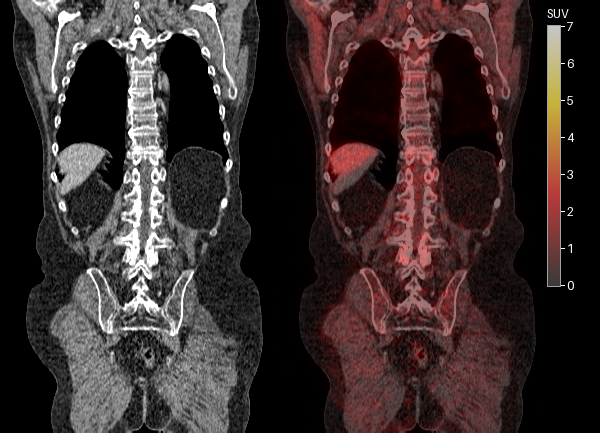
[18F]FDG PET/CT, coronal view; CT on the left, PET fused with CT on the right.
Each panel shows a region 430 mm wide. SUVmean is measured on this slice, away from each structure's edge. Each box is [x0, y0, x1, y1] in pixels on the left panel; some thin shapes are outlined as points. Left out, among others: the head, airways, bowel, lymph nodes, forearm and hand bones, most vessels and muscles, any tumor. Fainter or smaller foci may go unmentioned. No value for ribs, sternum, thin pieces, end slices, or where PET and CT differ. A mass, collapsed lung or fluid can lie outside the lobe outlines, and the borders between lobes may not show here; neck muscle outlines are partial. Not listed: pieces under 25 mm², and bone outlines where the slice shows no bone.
The plane lies in the back part of the trunk.
| Structure | Location | Uptake |
|---|---|---|
| liver | [58, 144, 103, 194] | SUVmean 1.6 |
| left lower lobe | [160, 52, 226, 160] | SUVmean 0.2 |
| right lower lobe | [56, 43, 126, 185] | SUVmean 0.3 |
| left upper lobe | [164, 36, 204, 70] | SUVmean 0.3 |
| right upper lobe | [89, 43, 100, 48] | - |
| aorta | [162, 75, 168, 89] | - |
| left deep back muscles | [140, 0, 159, 31] and [158, 251, 180, 284] | SUVmean 0.9 |
| right deep back muscles | [113, 0, 133, 36] and [103, 255, 128, 295] | SUVmean 1.0 |
| left gluteus maximus | [157, 307, 234, 432] | SUVmean 0.7 |
| right gluteus maximus | [51, 304, 128, 432] | SUVmean 0.8 |
| left gluteus medius | [186, 283, 199, 314] | SUVmean 0.7 |
| right gluteus medius | [75, 272, 97, 308] | SUVmean 0.7 |
| left ilium | [165, 270, 192, 333] | SUVmean 1.2 |
| right ilium | [87, 268, 114, 329] | SUVmean 1.2 |
| sacrum | [108, 291, 173, 335] | SUVmean 0.7 |
| right humerus | [32, 0, 55, 8] | - |
| left scapula | outline 207,2 212,2 214,6 214,16 215,17 215,20 217,22 217,27 219,30 219,33 222,39 222,44 223,45 223,53 224,54 224,63 225,64 225,68 227,69 227,72 229,76 231,77 233,81 233,85 236,90 236,93 235,94 235,96 234,96 233,98 232,98 231,96 229,96 229,79 223,68 223,47 222,46 222,43 221,42 221,39 220,38 220,36 218,33 217,26 215,22 212,20 211,17 209,16 209,15 207,14 206,12 202,12 201,10 198,10 197,8 192,8 193,6 202,6 203,4 206,4 | SUVmean 0.9 |
| right scapula | outline 60,9 65,9 68,13 78,16 75,16 72,20 65,21 59,30 53,66 53,80 56,89 53,91 51,87 52,64 59,27 58,15 and [53, 0, 59, 8] | SUVmean 0.9 |
| vertebrae (parts of 17 levels) | [134, 2, 138, 8] and [134, 15, 139, 23] and [129, 28, 147, 40] and [142, 37, 155, 48] and [122, 41, 135, 50] and [129, 56, 152, 72] and [130, 75, 152, 89] and [129, 90, 153, 104] and [129, 105, 156, 115] and [129, 116, 157, 132] and [129, 133, 158, 149] and [131, 152, 157, 164] and [131, 169, 138, 183] and [151, 169, 158, 183] and [124, 186, 140, 209] and [150, 186, 163, 205] and [120, 204, 140, 226] and [150, 208, 161, 228] and [115, 231, 139, 263] and [145, 232, 173, 265] and [122, 247, 128, 261] and [152, 251, 157, 263] and [127, 261, 152, 278] and [132, 277, 147, 290] | SUVmean 1.1 |
| right ribs | [108, 39, 122, 48] and [72, 43, 86, 53] and [126, 54, 130, 63] and [66, 60, 74, 68] and [62, 77, 69, 87] and [58, 94, 64, 102] and [54, 116, 59, 126] and [52, 142, 57, 155] and [127, 152, 129, 156] and [51, 172, 56, 181] and [124, 172, 130, 183] and [59, 201, 65, 209] and [72, 227, 77, 233] | - |
| left ribs | [180, 28, 198, 36] and [157, 32, 172, 42] and [201, 47, 208, 57] and [151, 52, 155, 61] and [207, 66, 214, 76] and [213, 84, 219, 95] and [219, 105, 223, 119] and [223, 131, 228, 143] and [226, 159, 231, 171] and [160, 169, 164, 181] and [221, 197, 225, 207] and [209, 227, 215, 233] | - |